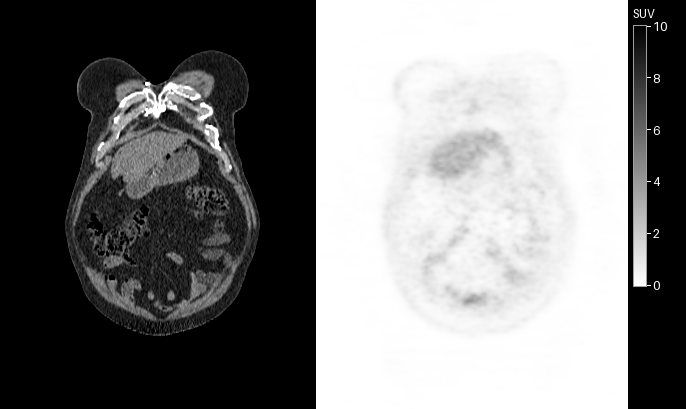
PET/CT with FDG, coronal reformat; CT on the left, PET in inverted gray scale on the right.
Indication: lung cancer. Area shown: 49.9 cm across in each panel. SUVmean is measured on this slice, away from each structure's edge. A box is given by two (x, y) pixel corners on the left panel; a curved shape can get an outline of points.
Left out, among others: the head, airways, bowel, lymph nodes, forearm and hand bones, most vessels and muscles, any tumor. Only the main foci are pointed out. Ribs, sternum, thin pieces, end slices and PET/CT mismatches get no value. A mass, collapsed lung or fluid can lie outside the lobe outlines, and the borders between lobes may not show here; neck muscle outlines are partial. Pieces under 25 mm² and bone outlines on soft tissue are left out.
The plane lies in the front part of the trunk.
On this slice:
- Liver: (110, 131)-(184, 181); SUVmean about 2.6
- Stomach: (126, 144)-(199, 198); SUVmean about 1.2
- Sternum: (145, 83)-(170, 117)
- Left ribs: (204, 105)-(212, 115) and (212, 128)-(217, 136)
Further areas of uptake in the abdomen or pelvis: (151, 300)-(154, 301); peak SUV 4.1 in this picture.